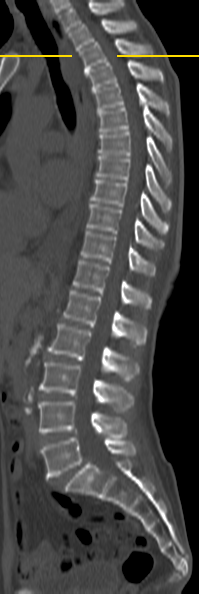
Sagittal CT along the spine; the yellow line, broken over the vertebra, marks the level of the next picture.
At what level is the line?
The line crosses the T3 vertebral body.
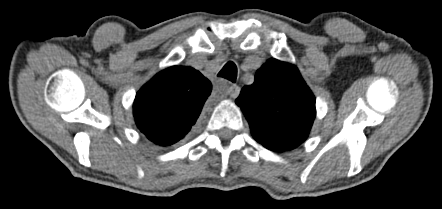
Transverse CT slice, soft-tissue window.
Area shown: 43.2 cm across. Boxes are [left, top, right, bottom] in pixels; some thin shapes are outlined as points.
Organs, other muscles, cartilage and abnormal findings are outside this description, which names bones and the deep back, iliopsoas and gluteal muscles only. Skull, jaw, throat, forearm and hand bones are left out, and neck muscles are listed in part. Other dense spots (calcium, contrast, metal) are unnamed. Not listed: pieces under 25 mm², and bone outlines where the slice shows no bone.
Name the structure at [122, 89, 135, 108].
Right 2nd rib.
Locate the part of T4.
At [190, 146, 206, 159] and [244, 148, 258, 161] and [205, 136, 218, 144] and [231, 136, 243, 144].
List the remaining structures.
Sternum: [207, 20, 254, 38]
Right 4th rib: outline 205,130 204,138 193,145 186,155 167,160 158,158 191,142
Left scapula: outline 360,98 383,115 379,123 363,129 365,146 360,169 348,174 350,156 347,148 338,144 319,156 303,181 304,170 341,131 343,121
Left clavicle: [241, 32, 260, 49]
Right humerus: [45, 69, 85, 113]
Right clavicle: [187, 28, 213, 52]
Left humerus: [364, 78, 396, 114]
Right 3rd rib: [125, 129, 138, 142]
Left 2nd rib: [316, 99, 326, 118]
Left deep back muscles: [230, 153, 256, 173]
Right deep back muscles: [191, 151, 220, 172]
T3 vertebra: [208, 100, 241, 128] and [210, 142, 241, 175]
Left 3rd rib: [305, 137, 318, 152]
Left 4th rib: [243, 131, 282, 161]
Right 1st rib: [159, 37, 188, 67]
Right scapula: outline 86,98 94,110 111,118 102,130 95,130 90,136 88,166 80,162 74,144 75,136 84,129 83,125 68,121 61,115 77,108
Left 1st rib: [261, 29, 293, 62]